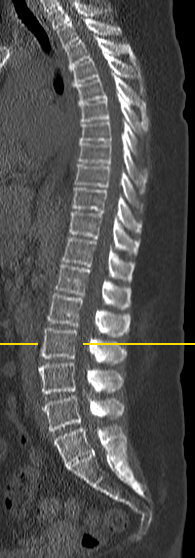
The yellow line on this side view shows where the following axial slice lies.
Level: L3.
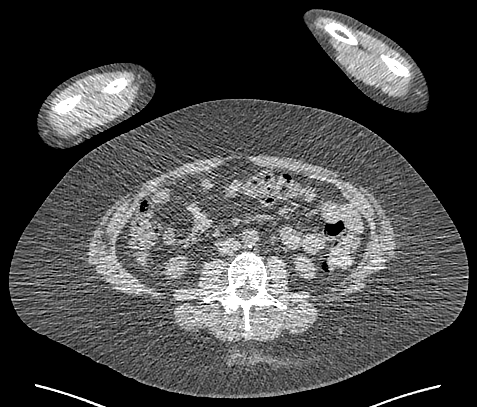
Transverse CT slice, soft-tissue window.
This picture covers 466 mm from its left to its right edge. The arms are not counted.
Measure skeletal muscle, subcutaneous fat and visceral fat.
Skeletal muscle: 124 cm², mean density 33 HU
Subcutaneous fat: 592 cm², mean density -93 HU
Visceral fat: 153 cm², mean density -82 HU